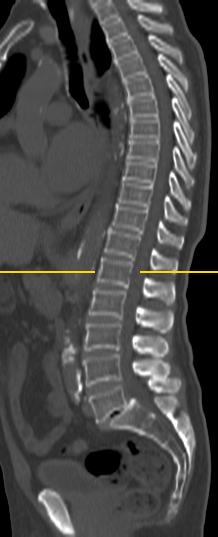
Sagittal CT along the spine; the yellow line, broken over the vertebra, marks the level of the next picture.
The line crosses the L1 vertebral body.
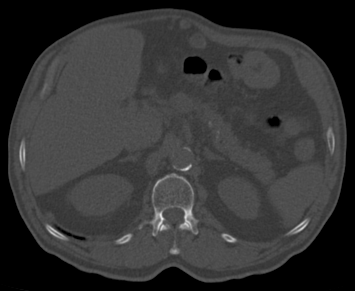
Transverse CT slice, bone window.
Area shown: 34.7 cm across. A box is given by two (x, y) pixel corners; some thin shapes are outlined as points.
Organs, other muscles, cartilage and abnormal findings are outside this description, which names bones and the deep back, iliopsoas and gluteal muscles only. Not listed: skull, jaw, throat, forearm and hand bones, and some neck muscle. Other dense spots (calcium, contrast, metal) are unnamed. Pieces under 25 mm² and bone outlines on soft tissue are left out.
| Structure | Location |
|---|---|
| part of T12 | (180, 222)-(188, 228) and (169, 245)-(178, 253) and (160, 225)-(168, 230) |
| L1 vertebra | (139, 174)-(198, 235) |
| left 10th rib | (326, 126)-(333, 153) |
| left 11th rib | (286, 217)-(310, 235) |
| left 12th rib | (222, 234)-(236, 242) |
| right 10th rib | (20, 137)-(24, 167) |
| right 11th rib | (45, 223)-(67, 239) |
| right 12th rib | (116, 234)-(130, 244) |
| left deep back muscles | (182, 228)-(253, 265) |
| right deep back muscles | (96, 233)-(168, 264) |
| right psoas | (143, 203)-(148, 212) |